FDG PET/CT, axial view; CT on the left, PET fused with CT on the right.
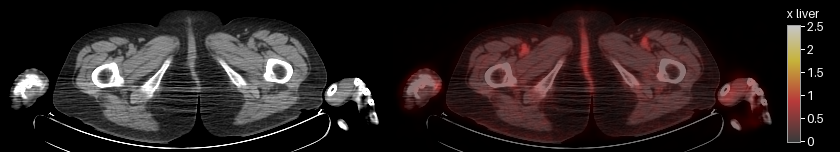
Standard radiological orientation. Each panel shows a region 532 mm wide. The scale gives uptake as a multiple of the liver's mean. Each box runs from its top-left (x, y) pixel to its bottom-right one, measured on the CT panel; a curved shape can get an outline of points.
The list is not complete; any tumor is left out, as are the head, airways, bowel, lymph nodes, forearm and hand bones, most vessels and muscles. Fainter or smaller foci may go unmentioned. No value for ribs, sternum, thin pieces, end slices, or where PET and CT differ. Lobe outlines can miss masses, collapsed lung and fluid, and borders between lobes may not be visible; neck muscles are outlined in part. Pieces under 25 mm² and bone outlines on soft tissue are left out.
The slice passes through the pelvis.
Left gluteus maximus (238, 91) to (295, 122): mean uptake 0.2 times the liver's. The right gluteus maximus is at (101, 95) to (155, 129), mean uptake 0.3 times the liver's. Left inferior pubic (ischiopubic) ramus and ischium at outline (219, 59) (242, 78) (245, 82) (244, 87) (238, 87) (231, 81). Right inferior pubic (ischiopubic) ramus and ischium, outline (167, 59) (169, 59) (169, 63) (157, 87) (148, 97) (142, 91) (142, 86) (162, 67), mean uptake 0.3 times the liver's. Left femur (263, 58) to (292, 83): mean uptake 0.2 times the liver's. Right femur, (91, 62) to (123, 87), mean uptake 0.3 times the liver's.